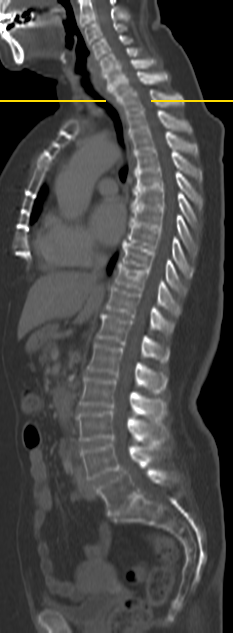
The yellow line on this side view shows where the following axial slice lies.
The slice is at T1.
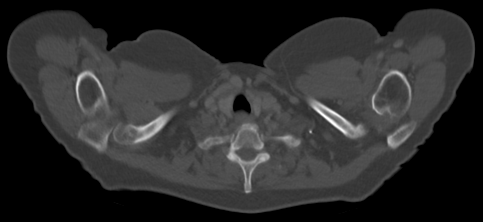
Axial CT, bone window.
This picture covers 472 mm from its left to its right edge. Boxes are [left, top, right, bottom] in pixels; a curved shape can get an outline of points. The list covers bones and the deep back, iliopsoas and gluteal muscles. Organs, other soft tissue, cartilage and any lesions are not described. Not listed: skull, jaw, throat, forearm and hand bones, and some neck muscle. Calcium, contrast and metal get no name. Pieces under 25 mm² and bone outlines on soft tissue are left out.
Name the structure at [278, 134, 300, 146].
Left 1st rib.
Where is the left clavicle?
Outline 308,97 352,123 374,124 378,129 370,126 364,135 350,137 314,109 307,102.
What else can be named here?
Left humerus: [371, 69, 411, 120]
Part of C7: [240, 124, 256, 129]
T1 vertebra: outline 246,128 256,130 262,147 241,146 234,153 243,161 253,161 260,153 268,154 267,160 258,163 251,171 250,192 244,192 244,173 240,164 226,157 224,152 238,131 248,131
Left deep back muscles: [255, 164, 283, 184]
Right 1st rib: [198, 137, 225, 149]
Right humerus: [76, 69, 112, 118]
Left scapula: [387, 122, 413, 148]
Right clavicle: [113, 110, 174, 143]
Right deep back muscles: [211, 161, 242, 183]
Right scapula: [79, 114, 113, 151]